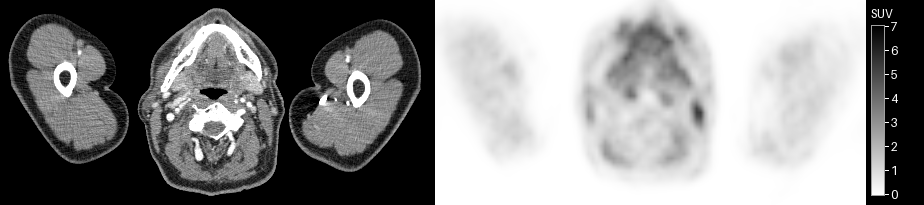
PET/CT with FDG, axial view; left: CT; right: PET, darker meaning more uptake.
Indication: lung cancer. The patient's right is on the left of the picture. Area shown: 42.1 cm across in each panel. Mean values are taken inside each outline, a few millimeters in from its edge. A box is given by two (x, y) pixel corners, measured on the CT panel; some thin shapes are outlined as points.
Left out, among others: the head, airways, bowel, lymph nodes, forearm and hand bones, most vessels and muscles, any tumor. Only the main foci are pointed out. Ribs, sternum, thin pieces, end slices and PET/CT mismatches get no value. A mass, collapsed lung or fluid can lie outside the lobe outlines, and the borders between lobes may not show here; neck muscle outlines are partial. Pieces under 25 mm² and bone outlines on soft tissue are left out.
Level of the upper cervical spine.
| Structure | Location | Uptake |
|---|---|---|
| left humerus | (347, 70)-(369, 107) | mean SUV 0.9 |
| right humerus | (54, 61)-(76, 96) | mean SUV 1.1 |
| cervical vertebra | (189, 102)-(243, 138) | mean SUV 1.3 |
A focus of increased uptake lies at the level of the upper neck, far left of the midline, at (256, 100)-(268, 126); SUV up to 5.3 here. Increased uptake at the level of the upper neck, over 4 cm in front of the spine, near the midline covers (173, 19)-(255, 98) (SUV up to 4.7 here). There is a focus of increased uptake at the level of the upper neck, over 4 cm in front of the spine (SUV up to 3.7 here), at (240, 27)-(251, 42). Focal uptake at the level of the upper neck, left of the midline, in front of the spine, at (227, 94)-(235, 104): SUV up to 2.9 here. A focus of increased uptake lies at the level of the upper neck, far right of the midline, at (170, 148)-(174, 155); SUV up to 2.8 here.